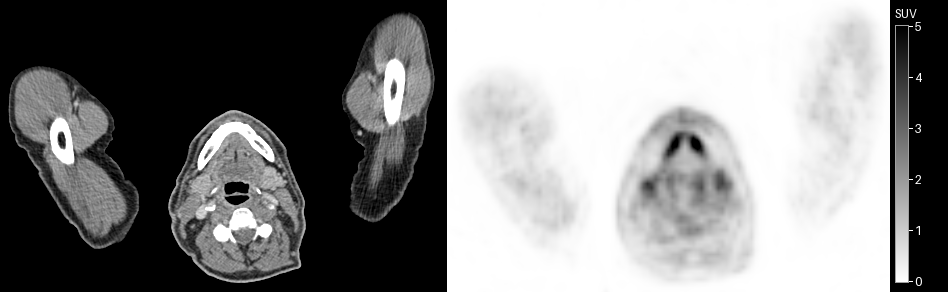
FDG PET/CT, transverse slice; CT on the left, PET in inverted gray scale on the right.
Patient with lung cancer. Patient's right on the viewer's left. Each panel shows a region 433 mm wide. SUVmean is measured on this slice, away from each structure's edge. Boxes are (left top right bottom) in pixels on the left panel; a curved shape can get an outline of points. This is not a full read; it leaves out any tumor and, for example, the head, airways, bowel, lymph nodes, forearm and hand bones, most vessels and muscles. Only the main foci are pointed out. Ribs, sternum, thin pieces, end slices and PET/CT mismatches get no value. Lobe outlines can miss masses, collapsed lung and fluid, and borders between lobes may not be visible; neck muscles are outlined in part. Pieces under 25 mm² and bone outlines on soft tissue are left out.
Level of the middle cervical spine.
Structures:
Left humerus: (384 57 404 124); mean SUV 0.4
Right humerus: (50 116 73 165); mean SUV 0.5
Cervical vertebrae (parts of two levels): (232 208 252 226) and (250 219 255 227) and (230 220 237 229) and (256 224 271 233) and (215 225 234 239) and (259 233 268 236)
Focal uptake at the level of the middle of the neck, over 4 cm in front of the spine, near the midline, at (218 132 256 157): peak above the display maximum of SUV 5. There is a focus of increased uptake at the level of the middle of the neck, far right of the midline (SUV up to 4.0 here), at (196 179 209 194). There is a focus of increased uptake at the level of the middle of the neck, left of the midline, in front of the spine (SUV up to 3.7 here), at (269 174 279 189). Focal uptake at the level of the middle of the neck, near the midline, in front of the spine, at (250 181 255 191): SUV up to 3.5 here.